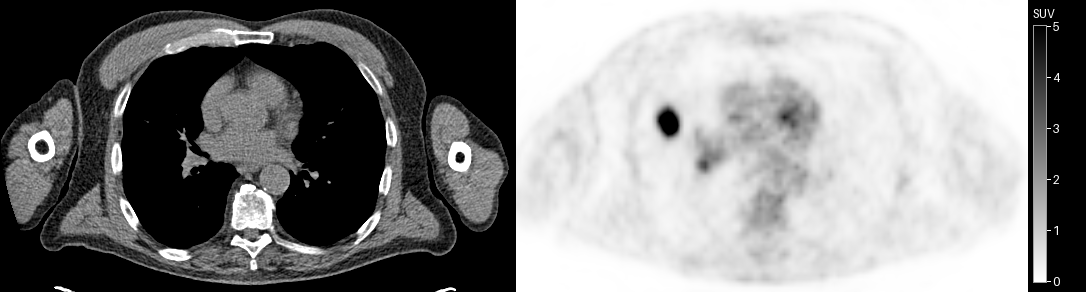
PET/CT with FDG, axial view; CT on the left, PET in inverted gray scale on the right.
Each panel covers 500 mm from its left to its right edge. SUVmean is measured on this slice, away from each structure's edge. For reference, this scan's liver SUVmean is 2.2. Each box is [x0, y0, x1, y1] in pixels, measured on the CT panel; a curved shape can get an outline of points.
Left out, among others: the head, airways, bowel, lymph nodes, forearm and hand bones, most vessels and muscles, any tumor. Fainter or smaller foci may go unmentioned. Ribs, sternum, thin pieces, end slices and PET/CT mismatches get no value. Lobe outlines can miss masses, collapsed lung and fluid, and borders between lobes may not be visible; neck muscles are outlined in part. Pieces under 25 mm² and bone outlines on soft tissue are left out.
Thoracic level.
The left lower lobe is at [277, 156, 380, 245], SUVmean about 0.5, well below the liver. Right lower lobe [123, 156, 237, 248]: SUVmean about 0.4, well below the liver. Right middle lobe [123, 73, 214, 163]: SUVmean about 0.5, well below the liver. The left upper lobe is at [241, 44, 385, 172], SUVmean about 0.3, well below the liver. Right upper lobe [137, 47, 242, 86]: SUVmean about 0.2, well below the liver. Myocardium: [274, 103, 302, 131]. The left atrium is at [217, 127, 276, 162], SUVmean about 1.4, below the liver. Right atrium [200, 81, 225, 126]: SUVmean about 1.4, below the liver. Right ventricle, [244, 69, 287, 105], SUVmean about 1.4, below the liver. The aorta is at [221, 95, 260, 123] and [260, 164, 290, 194], SUVmean about 1.5, below the liver. The left deep back muscles are at [260, 247, 303, 266], SUVmean about 0.7. The right deep back muscles are at [201, 249, 247, 268], SUVmean about 0.9. Left humerus [448, 142, 471, 172]: SUVmean about 0.4. Right humerus, [28, 131, 54, 162], SUVmean about 0.6. Sternum at [232, 30, 273, 43]. Vertebrae (parts of two levels) [232, 184, 271, 229] and [231, 236, 271, 255] and [251, 260, 256, 268]: SUVmean about 1.9. Right ribs: [115, 87, 130, 115] and [112, 144, 122, 174] and [121, 199, 137, 229] and [161, 249, 190, 260]. Left ribs at [360, 66, 380, 94] and [386, 121, 396, 146] and [378, 169, 390, 195] and [354, 213, 377, 245] and [275, 235, 314, 253].
Focal uptake in the right lung field, in or next to the right middle lobe, at [141, 107, 163, 136]: peak over SUV 5, where the scale ends.